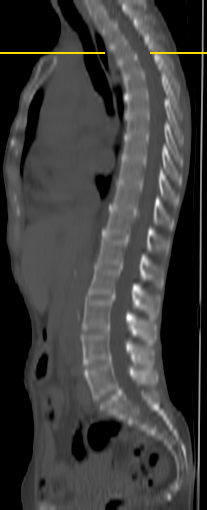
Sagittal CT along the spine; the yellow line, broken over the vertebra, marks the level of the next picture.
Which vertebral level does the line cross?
The line runs through the body of T4.
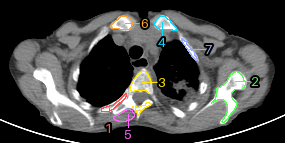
Transverse CT slice, soft-tissue window.
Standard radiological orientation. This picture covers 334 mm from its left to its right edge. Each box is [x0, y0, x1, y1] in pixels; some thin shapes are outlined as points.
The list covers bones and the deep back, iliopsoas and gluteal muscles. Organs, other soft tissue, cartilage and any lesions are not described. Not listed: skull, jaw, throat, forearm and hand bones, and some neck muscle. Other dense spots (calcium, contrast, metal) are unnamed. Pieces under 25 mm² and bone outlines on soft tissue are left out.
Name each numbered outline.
1: right 5th rib
2: left scapula
3: T4 vertebra
4: left clavicle
5: right deep back muscles
6: right clavicle
7: left 1st rib
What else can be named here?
Part of T5: [113, 96, 134, 113]
Left 2nd rib: [199, 83, 205, 93]
Left 3rd rib: [189, 103, 197, 109]
Left 4th rib: [173, 108, 186, 118]
Right 1st rib: [90, 29, 107, 49]
Right 2nd rib: [73, 70, 78, 80]
Right 3rd rib: [74, 91, 79, 98]
Right 4th rib: [81, 102, 90, 108]
Left humerus: [242, 74, 246, 81]
Right scapula: outline 40,68 50,72 58,90 88,112 93,123 77,108 65,103 59,103 55,108 60,122 52,121 52,104 46,96 46,85 34,76 35,71
Left deep back muscles: [141, 108, 163, 121]